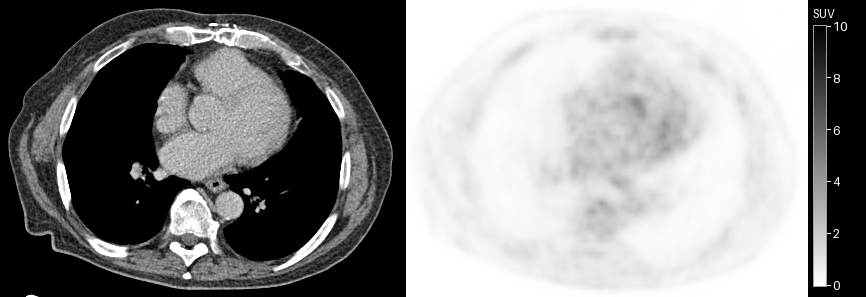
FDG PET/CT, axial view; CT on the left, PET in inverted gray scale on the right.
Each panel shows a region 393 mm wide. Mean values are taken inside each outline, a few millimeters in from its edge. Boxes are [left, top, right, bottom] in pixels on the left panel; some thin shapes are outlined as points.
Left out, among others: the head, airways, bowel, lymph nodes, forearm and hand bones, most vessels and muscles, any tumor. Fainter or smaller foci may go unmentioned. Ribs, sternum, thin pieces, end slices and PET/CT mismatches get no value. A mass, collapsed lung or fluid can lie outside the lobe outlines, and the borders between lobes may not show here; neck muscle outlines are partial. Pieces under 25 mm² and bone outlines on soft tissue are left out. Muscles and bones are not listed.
Thoracic level.
Structures:
- Left lower lobe: [225, 124, 341, 260]; SUVmean 0.3
- Right lower lobe: [64, 106, 184, 243]; SUVmean 0.4
- Right middle lobe: [77, 44, 186, 146]; SUVmean 0.4
- Left upper lobe: [281, 70, 338, 148]; SUVmean 0.5
- Myocardium: outline 262,78 269,78 286,90 292,106 292,119 280,142 266,153 244,159 239,149 266,137 276,126 281,109 276,98 267,91 257,91 233,108 221,102 221,97 241,84; SUVmean 2.3
- Left atrium: [164, 127, 238, 177]; SUVmean 2.2
- Right atrium: [154, 81, 187, 133]; SUVmean 1.7
- Left ventricle: [213, 92, 280, 149]; SUVmean 2.7
- Right ventricle: [193, 49, 266, 97]; SUVmean 1.6
- Aorta: [188, 95, 213, 128] and [216, 190, 243, 219]; SUVmean 2.0